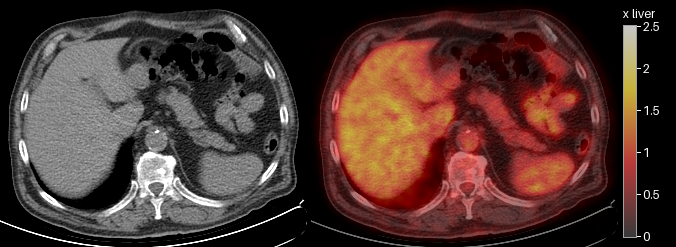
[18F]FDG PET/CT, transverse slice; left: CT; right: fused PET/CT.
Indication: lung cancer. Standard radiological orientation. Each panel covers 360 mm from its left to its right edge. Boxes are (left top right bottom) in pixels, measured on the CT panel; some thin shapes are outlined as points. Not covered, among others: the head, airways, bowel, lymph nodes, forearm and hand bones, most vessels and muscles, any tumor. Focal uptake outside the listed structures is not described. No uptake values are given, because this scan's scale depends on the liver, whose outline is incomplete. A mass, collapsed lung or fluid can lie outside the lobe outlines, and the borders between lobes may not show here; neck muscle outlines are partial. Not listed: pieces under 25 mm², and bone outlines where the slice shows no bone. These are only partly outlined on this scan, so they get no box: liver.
Lower chest and upper abdomen.
The right lower lobe is at outline 128,143 131,173 117,200 92,209 71,206 60,200 78,201 104,184 114,173 120,153. Pancreas at outline 170,88 190,98 193,109 204,122 197,130 214,131 225,142 233,144 233,150 203,145 193,137 189,132 191,130 180,124 173,108 158,100 162,90 169,92. The spleen is at (201 152 263 194). Stomach: (125 44 154 87). Aorta at (144 130 166 150). The inferior vena cava is at (118 125 131 137). Left deep back muscles at (162 200 210 222). The right deep back muscles are at (109 202 153 227). Vertebrae (parts of two levels) at (137 153 181 199) and (151 198 162 218). Right ribs at (21 91 27 112) and (19 140 27 162) and outline 133,182 136,182 138,186 133,197 116,210 105,214 105,211 122,201 128,195 and (40 191 62 207). The left ribs are at (265 62 273 79) and (281 106 287 123) and (260 161 277 182) and outline 176,178 190,193 216,201 221,205 204,204 187,197 175,188 173,182.